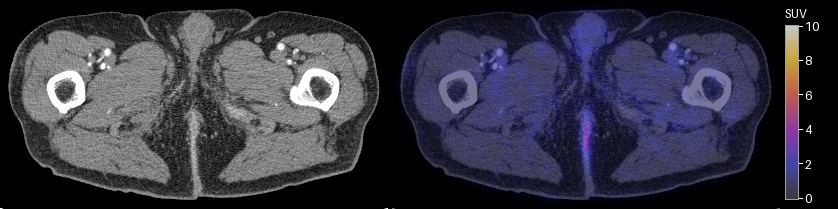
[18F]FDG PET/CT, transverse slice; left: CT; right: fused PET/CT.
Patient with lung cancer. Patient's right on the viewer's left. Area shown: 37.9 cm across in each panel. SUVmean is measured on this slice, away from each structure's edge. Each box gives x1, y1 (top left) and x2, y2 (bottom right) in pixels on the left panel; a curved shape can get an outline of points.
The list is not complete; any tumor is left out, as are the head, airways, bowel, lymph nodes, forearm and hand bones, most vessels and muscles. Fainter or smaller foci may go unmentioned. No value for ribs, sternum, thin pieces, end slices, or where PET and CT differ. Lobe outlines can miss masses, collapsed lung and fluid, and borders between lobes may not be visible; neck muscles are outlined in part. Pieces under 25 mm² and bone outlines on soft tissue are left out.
Level of the upper thighs, below the pelvic bones.
Left gluteus maximus, x1=224 y1=126 x2=331 y2=181, SUVmean about 0.8. Right gluteus maximus, x1=54 y1=128 x2=165 y2=179, SUVmean about 0.7. Left femur x1=290 y1=68 x2=338 y2=110: SUVmean about 0.9. The right femur is at x1=47 y1=70 x2=84 y2=113, SUVmean about 0.8.